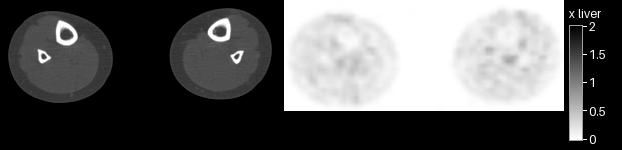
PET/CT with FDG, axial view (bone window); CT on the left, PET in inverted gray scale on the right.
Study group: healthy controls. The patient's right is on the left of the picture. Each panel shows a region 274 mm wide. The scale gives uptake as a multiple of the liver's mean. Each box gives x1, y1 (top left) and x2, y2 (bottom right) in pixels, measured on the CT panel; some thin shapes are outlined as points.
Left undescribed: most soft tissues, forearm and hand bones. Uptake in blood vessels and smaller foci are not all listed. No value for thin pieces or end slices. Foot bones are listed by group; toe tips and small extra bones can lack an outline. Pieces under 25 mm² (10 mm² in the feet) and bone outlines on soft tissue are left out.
The slice passes through the lower legs.
| Structure | Location | Uptake |
|---|---|---|
| left fibula | x1=230 y1=50 x2=243 y2=64 | - |
| right fibula | x1=37 y1=48 x2=50 y2=63 | - |
| left tibia | x1=207 y1=17 x2=231 y2=42 | about 0.1 x liver |
| right tibia | x1=55 y1=20 x2=77 y2=46 | about 0.1 x liver |